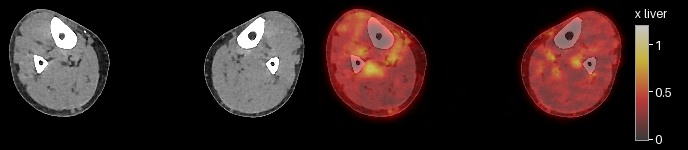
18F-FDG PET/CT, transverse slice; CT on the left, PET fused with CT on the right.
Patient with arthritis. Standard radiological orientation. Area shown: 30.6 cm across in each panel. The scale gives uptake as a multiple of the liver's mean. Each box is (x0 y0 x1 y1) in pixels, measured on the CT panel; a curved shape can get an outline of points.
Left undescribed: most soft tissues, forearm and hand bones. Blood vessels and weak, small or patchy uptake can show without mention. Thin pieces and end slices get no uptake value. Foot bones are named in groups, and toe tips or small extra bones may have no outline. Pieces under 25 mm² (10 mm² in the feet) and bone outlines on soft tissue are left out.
Lower legs.
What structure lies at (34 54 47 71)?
Right fibula.
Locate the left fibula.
At (268 57 279 73).
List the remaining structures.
Right tibia: (49 16 76 48); mean uptake 0.1 times the liver's
Left tibia: (238 16 265 48); mean uptake 0.1 times the liver's